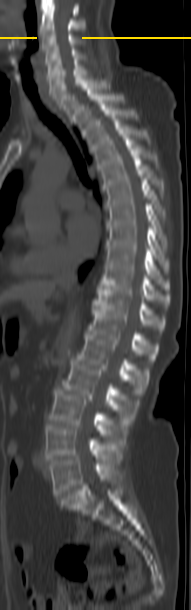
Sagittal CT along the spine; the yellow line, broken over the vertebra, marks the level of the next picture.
The line runs through the body of C3.
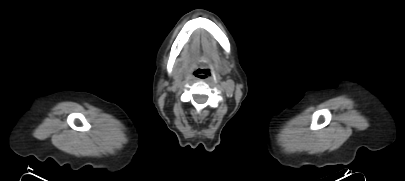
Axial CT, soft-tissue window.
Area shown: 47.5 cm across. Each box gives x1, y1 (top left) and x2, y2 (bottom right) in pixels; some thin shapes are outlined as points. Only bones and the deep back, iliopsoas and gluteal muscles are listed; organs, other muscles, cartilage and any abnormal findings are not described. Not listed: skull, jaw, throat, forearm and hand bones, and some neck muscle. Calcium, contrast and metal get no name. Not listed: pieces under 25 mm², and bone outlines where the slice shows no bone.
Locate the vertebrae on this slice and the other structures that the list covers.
[{"structure": "C3 vertebra", "location": "x1=181 y1=81 x2=221 y2=111"}, {"structure": "left humerus", "location": "x1=311 y1=109 x2=331 y2=129"}, {"structure": "right humerus", "location": "x1=68 y1=113 x2=89 y2=130"}]